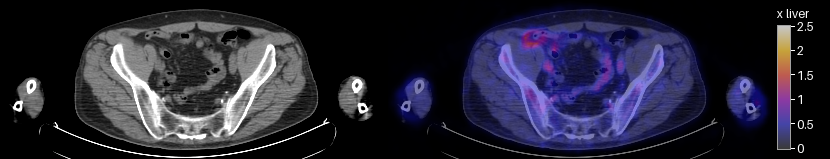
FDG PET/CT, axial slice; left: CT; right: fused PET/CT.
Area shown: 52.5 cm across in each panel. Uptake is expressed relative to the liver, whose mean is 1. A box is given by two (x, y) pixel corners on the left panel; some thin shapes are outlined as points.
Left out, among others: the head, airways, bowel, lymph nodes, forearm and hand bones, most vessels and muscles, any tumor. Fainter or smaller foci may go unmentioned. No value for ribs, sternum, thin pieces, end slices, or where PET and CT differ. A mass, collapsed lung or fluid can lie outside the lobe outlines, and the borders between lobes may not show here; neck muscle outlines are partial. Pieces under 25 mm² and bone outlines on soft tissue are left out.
Pelvic level.
| Structure | Location | Uptake |
|---|---|---|
| left iliac artery | (229, 54)-(234, 61) | - |
| right iliac artery | (156, 55)-(159, 65) | - |
| left iliac vein | (229, 61)-(236, 74) | - |
| right iliac vein | (156, 64)-(162, 72) | - |
| right deep back muscles | (168, 136)-(183, 142) | - |
| left gluteus maximus | outline (283, 101) (289, 101) (289, 104) (275, 120) (246, 136) (236, 136) (258, 114) | mean uptake 0.2 times the liver's |
| right gluteus maximus | (100, 106)-(147, 139) | mean uptake 0.3 times the liver's |
| left gluteus medius | outline (293, 54) (298, 58) (300, 65) (302, 82) (299, 88) (294, 93) (253, 111) (254, 104) (264, 90) (285, 70) | mean uptake 0.3 times the liver's |
| right gluteus medius | outline (90, 53) (94, 54) (97, 66) (102, 73) (131, 99) (135, 107) (134, 111) (130, 112) (104, 102) (93, 92) (85, 74) (86, 59) | mean uptake 0.3 times the liver's |
| left gluteus minimus | outline (282, 50) (287, 50) (290, 53) (284, 66) (274, 79) (260, 89) (262, 83) (274, 69) (278, 55) | mean uptake 0.3 times the liver's |
| right gluteus minimus | outline (99, 47) (105, 49) (110, 64) (127, 83) (129, 91) (111, 78) (101, 67) (97, 54) | mean uptake 0.3 times the liver's |
| left iliopsoas | (235, 34)-(283, 78) | mean uptake 0.2 times the liver's |
| right iliopsoas | (107, 34)-(154, 79) | mean uptake 0.3 times the liver's |
| left ilium | outline (269, 45) (274, 48) (274, 67) (257, 88) (239, 125) (233, 133) (228, 134) (226, 122) (230, 100) (254, 72) | mean uptake 0.5 times the liver's |
| right ilium | outline (117, 44) (121, 45) (125, 64) (152, 93) (158, 123) (158, 139) (150, 134) (143, 123) (131, 85) (111, 63) (113, 48) | mean uptake 0.6 times the liver's |
| sacrum | (153, 94)-(229, 138) | mean uptake 0.4 times the liver's |